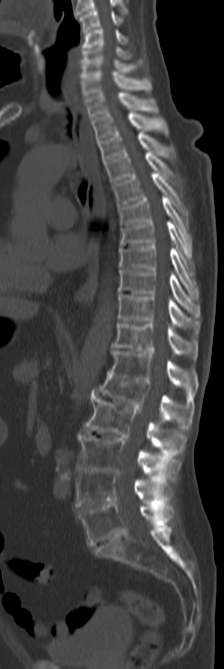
Sagittal CT following the curve of the spine, bone window.
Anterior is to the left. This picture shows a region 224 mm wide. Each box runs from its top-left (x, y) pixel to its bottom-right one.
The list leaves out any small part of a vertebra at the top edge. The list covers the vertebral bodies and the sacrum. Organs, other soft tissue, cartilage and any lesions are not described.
Vertebral bodies, top to bottom:
- C2: (75, 0) to (94, 14) (cut by the top edge)
- C3: (82, 12) to (99, 29)
- C4: (86, 30) to (103, 47)
- C5: (83, 48) to (100, 62)
- C6: (83, 63) to (100, 77)
- C7: (81, 76) to (100, 93)
- T1: (86, 96) to (106, 115)
- T2: (93, 117) to (114, 137)
- T3: (100, 137) to (123, 158)
- T4: (107, 157) to (133, 179)
- T5: (113, 179) to (141, 203)
- T6: (119, 202) to (150, 224)
- T7: (122, 225) to (153, 242)
- T8: (120, 248) to (156, 269)
- T9: (120, 271) to (155, 293)
- T10: (119, 297) to (154, 320)
- T11: (115, 324) to (151, 347)
- T12: (112, 351) to (151, 377)
- L1: (102, 377) to (148, 404)
- L2: (88, 399) to (133, 434)
- L3: (78, 437) to (122, 470)
- L4: (75, 471) to (116, 501)
- L5: (83, 504) to (122, 545)
- Sacrum and coccyx: (95, 525) to (198, 656)